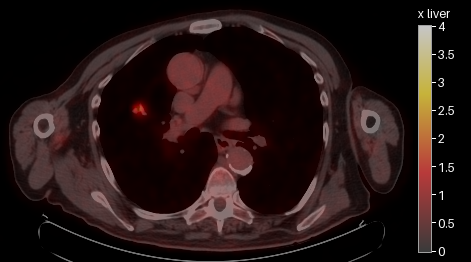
PET/CT with FDG, axial view; fused image.
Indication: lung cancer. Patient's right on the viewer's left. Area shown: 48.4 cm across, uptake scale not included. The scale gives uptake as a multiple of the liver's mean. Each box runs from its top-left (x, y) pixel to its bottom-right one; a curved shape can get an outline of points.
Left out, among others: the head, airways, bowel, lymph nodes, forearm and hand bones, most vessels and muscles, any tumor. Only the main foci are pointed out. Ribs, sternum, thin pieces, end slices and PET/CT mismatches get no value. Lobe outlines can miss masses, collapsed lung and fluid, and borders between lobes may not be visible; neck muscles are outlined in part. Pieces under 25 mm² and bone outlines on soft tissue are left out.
The slice passes through the chest.
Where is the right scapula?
Outline (94, 190) (102, 193) (113, 212) (122, 221) (130, 225) (132, 229) (127, 228) (106, 206) (92, 196) (91, 192).
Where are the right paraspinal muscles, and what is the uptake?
At (179, 219) to (215, 233); about 0.3 x liver.
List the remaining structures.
Lower lobe of the right lung: (104, 133) to (215, 212); about 0.2 x liver
Aorta: (168, 54) to (201, 89) and (227, 146) to (252, 172); about 0.6 x liver
Right ribs: (126, 45) to (146, 63) and (99, 76) to (110, 88) and (92, 96) to (99, 108) and (92, 122) to (99, 139) and (101, 160) to (118, 191) and outline (204, 191) (207, 195) (206, 201) (183, 216) (154, 219) (145, 218) (136, 213) (136, 210) (143, 210) (154, 214) (170, 214) (186, 210)
Left paraspinal muscles: (225, 219) to (255, 232); about 0.3 x liver
Upper lobe of the right lung: (98, 36) to (200, 146); about 0.1 x liver
Sternum: (190, 19) to (221, 33)
Middle lobe of the right lung: (119, 117) to (168, 141)
Right humerus: (34, 113) to (54, 137); about 0.2 x liver
Left humerus: (361, 109) to (379, 132); about 0.1 x liver
Upper lobe of the left lung: (198, 28) to (322, 160); about 0.1 x liver
Vertebrae (parts of two levels): (206, 168) to (235, 197) and outline (229, 193) (232, 203) (251, 216) (250, 223) (233, 216) (213, 215) (187, 223) (187, 219) (196, 210) (206, 207) (211, 200) (214, 209) (220, 213) (227, 204) (224, 196) and (215, 217) to (224, 231); about 0.7 x liver
Pulmonary artery: (177, 66) to (230, 131) and (257, 137) to (265, 145); about 0.7 x liver
Left ribs: (267, 33) to (282, 42) and (301, 54) to (316, 67) and (315, 74) to (322, 84) and (320, 93) to (327, 106) and (323, 123) to (327, 146) and (284, 179) to (315, 214) and (233, 192) to (245, 208)
Left scapula: outline (322, 205) (324, 205) (324, 209) (310, 224) (302, 229) (297, 228) (304, 219)
Lower lobe of the left lung: (238, 141) to (316, 213); about 0.2 x liver
There is a focus of increased uptake in the right lung field, in or next to the upper lobe of the right lung (up to 1.7 x liver), at (134, 105) to (142, 112).